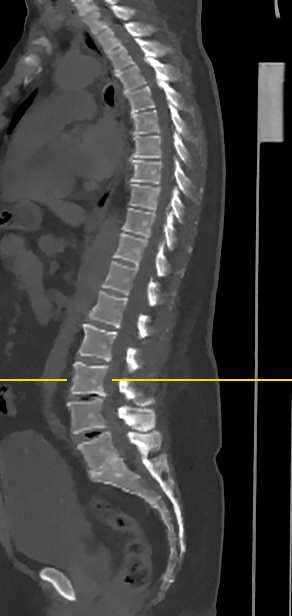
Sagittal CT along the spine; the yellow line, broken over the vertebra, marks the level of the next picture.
The line crosses the L3 vertebral body.
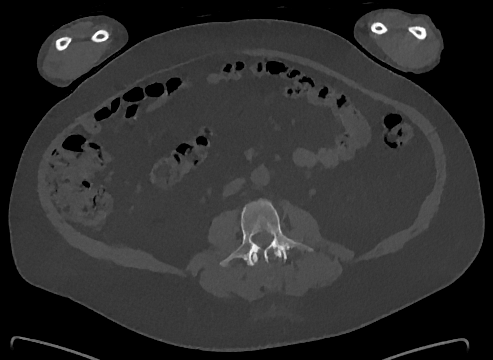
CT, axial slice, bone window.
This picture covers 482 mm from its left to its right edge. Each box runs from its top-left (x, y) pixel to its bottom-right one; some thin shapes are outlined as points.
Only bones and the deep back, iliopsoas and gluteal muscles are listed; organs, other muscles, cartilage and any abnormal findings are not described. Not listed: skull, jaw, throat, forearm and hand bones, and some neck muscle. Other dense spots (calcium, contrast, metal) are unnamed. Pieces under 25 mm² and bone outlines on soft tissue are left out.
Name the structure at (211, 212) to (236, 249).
Right psoas.
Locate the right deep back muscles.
At (203, 263) to (265, 297).
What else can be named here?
Left psoas: (282, 203) to (318, 239)
Left deep back muscles: (276, 250) to (338, 294)
L3 vertebra: outline (257, 200) (271, 203) (276, 208) (282, 235) (305, 248) (283, 245) (282, 250) (270, 250) (268, 267) (260, 251) (251, 255) (251, 261) (238, 256) (221, 264) (243, 244) (241, 212) (244, 206)